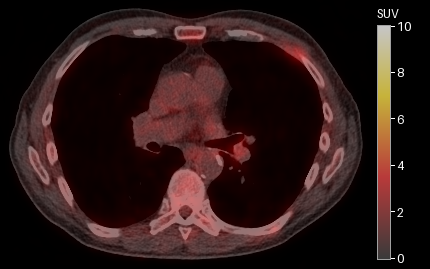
PET/CT with FDG, axial slice; PET fused with CT.
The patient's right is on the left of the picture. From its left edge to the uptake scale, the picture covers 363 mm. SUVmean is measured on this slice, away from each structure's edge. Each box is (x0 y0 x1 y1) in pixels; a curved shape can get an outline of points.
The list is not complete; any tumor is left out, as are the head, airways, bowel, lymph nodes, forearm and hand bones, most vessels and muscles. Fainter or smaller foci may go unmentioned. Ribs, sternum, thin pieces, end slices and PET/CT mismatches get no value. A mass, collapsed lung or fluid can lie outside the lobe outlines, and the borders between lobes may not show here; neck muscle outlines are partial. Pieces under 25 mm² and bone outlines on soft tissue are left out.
Thoracic level.
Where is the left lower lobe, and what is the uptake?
At (209 152 307 225); SUVmean 0.5.
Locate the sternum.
At (175 26 205 38).
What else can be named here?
Right upper lobe: (52 37 183 167); SUVmean 0.3
Left scapula: (323 148 343 182)
Main pulmonary artery: (195 66 223 110); SUVmean 1.3
Vertebrae (parts of two levels): (151 169 217 235) and (180 226 191 238); SUVmean 1.7
Right lower lobe: (63 146 183 227); SUVmean 0.5
Aorta: (158 72 193 107) and (195 151 222 179); SUVmean 1.5
Pulmonary artery: (137 116 188 142) and (238 146 250 161); SUVmean 1.6
Left deep back muscles: (189 229 231 248); SUVmean 1.0
Right scapula: (28 147 48 183)
Right deep back muscles: (134 228 180 248); SUVmean 1.0
Left ribs: (303 57 323 85) and (323 103 331 122) and (320 132 328 151) and (304 163 317 188) and outline 207,200 219,220 237,228 260,228 286,214 288,216 279,228 260,235 219,230 202,212
Right ribs: (55 43 86 78) and (43 105 51 125) and (47 143 57 164) and (60 179 73 205) and (151 199 169 223) and (89 225 119 236)
Left upper lobe: (203 42 322 172); SUVmean 0.4
Focal uptake in the chest, left of the midline, next to the left upper lobe, at (292 48 304 60): peak SUV 3.3 in this picture.